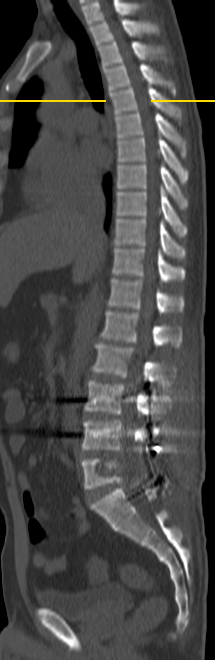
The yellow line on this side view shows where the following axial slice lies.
The slice is at T5.
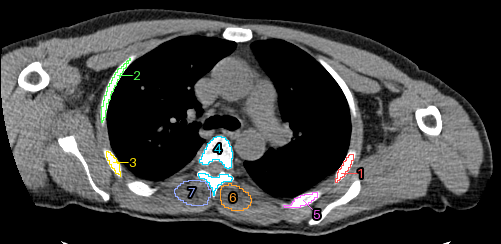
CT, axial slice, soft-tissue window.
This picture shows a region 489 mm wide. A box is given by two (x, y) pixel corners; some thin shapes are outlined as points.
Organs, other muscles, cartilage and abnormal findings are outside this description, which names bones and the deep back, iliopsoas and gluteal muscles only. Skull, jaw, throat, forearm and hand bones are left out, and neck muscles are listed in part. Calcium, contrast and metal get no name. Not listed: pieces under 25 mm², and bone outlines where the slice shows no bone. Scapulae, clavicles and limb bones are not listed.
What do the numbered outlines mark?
1: left rib 4
2: right rib 3
3: right rib 4
4: T5
5: left rib 5
6: left paraspinal muscles
7: right paraspinal muscles
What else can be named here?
Left rib 3: (321, 63)-(354, 114)
Right rib 5: (129, 183)-(154, 194)
Sternum: (223, 27)-(251, 41)